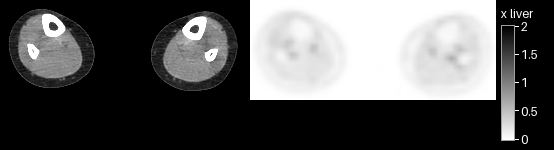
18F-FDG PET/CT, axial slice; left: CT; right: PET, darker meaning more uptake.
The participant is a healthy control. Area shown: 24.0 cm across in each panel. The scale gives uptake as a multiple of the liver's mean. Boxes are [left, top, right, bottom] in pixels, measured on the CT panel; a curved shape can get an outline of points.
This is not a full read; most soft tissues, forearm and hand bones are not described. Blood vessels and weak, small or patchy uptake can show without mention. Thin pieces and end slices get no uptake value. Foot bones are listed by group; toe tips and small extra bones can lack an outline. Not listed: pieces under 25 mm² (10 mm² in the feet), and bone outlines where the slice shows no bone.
Lower legs.
[{"structure": "left fibula", "location": "[205, 48, 217, 61]"}, {"structure": "right fibula", "location": "[27, 43, 38, 58]"}, {"structure": "left tibia", "location": "[182, 16, 206, 40]", "uptake": "mean uptake 0.1 times the liver's"}, {"structure": "right tibia", "location": "[41, 13, 64, 37]", "uptake": "mean uptake 0.1 times the liver's"}]